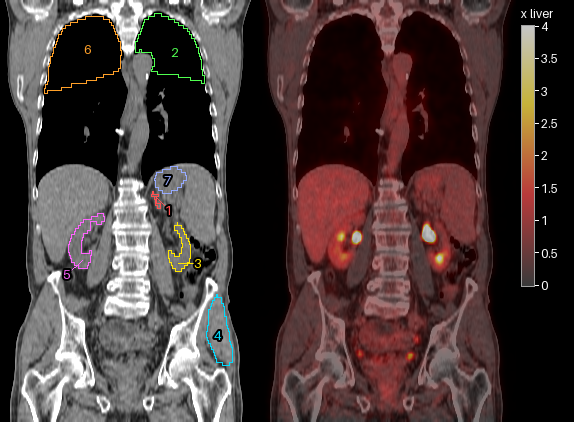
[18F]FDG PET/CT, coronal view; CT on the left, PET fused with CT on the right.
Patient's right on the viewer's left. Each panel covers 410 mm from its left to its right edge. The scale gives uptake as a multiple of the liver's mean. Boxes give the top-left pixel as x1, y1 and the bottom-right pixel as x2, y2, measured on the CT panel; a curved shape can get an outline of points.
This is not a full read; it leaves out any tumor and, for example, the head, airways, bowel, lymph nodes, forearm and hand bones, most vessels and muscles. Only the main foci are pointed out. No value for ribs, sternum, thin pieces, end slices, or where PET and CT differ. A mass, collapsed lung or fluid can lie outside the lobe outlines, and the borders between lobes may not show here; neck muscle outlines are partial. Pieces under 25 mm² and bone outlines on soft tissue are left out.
The plane lies in the middle of the trunk.
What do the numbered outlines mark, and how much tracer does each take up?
1: left adrenal gland
2: left upper lobe, mean uptake 0.2 times the liver's
3: left kidney, mean uptake 1.9 times the liver's
4: left gluteus medius, mean uptake 0.3 times the liver's
5: right kidney, mean uptake 1.5 times the liver's
6: right upper lobe, mean uptake 0.2 times the liver's
7: stomach, mean uptake 0.9 times the liver's
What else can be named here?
Right adrenal gland: x1=108 y1=194 x2=111 y2=202
Liver: x1=37 y1=166 x2=108 y2=262; here 1.0 times the whole liver's mean
Left lower lobe: x1=142 y1=72 x2=216 y2=180; mean uptake 0.2 times the liver's
Right lower lobe: x1=36 y1=69 x2=126 y2=183; mean uptake 0.3 times the liver's
Spleen: x1=178 y1=163 x2=215 y2=243; mean uptake 0.7 times the liver's
Aorta: x1=127 y1=53 x2=151 y2=168; mean uptake 0.7 times the liver's
Left iliac vein: x1=149 y1=313 x2=162 y2=324
Right gluteus medius: x1=20 y1=284 x2=53 y2=371; mean uptake 0.3 times the liver's
Left gluteus minimus: x1=196 y1=316 x2=212 y2=365; mean uptake 0.3 times the liver's
Right gluteus minimus: outline 56,313 59,316 61,325 58,349 54,353 51,362 36,371 34,366 40,363 45,353 48,352 53,333 53,319; mean uptake 0.4 times the liver's
Left psoas: x1=151 y1=219 x2=171 y2=293; mean uptake 0.2 times the liver's
Left iliopsoas: x1=176 y1=303 x2=196 y2=321; mean uptake 0.3 times the liver's
Right psoas: x1=87 y1=216 x2=110 y2=283; mean uptake 0.3 times the liver's
Right iliacus: x1=60 y1=288 x2=84 y2=315; mean uptake 0.4 times the liver's
Left ilium and acetabulum: outline 206,278 211,278 218,290 203,309 196,331 195,343 199,353 198,358 181,358 180,362 171,366 169,371 176,387 169,387 168,383 158,383 158,375 164,362 171,331 175,325 180,325 181,322 186,322 187,319 194,316 197,309 206,299; mean uptake 0.3 times the liver's
Left inferior pubic (ischiopubic) ramus and ischium: x1=143 y1=397 x2=153 y2=408; mean uptake 0.3 times the liver's
Right ilium and acetabulum: outline 51,272 59,272 58,287 67,312 83,322 83,340 93,372 91,387 90,383 87,383 86,387 78,387 80,369 73,365 72,362 59,362 59,359 56,358 56,353 61,343 62,322 58,297 53,293 53,288 48,280; mean uptake 0.3 times the liver's
Right inferior pubic (ischiopubic) ramus and ischium: x1=97 y1=397 x2=109 y2=412; mean uptake 0.4 times the liver's
Sacrum: x1=104 y1=297 x2=148 y2=318; mean uptake 0.6 times the liver's
Left clavicle: x1=170 y1=0 x2=178 y2=2
Right clavicle: x1=74 y1=0 x2=82 y2=5
Left femur: x1=169 y1=353 x2=230 y2=421; mean uptake 0.1 times the liver's
Right femur: x1=22 y1=356 x2=82 y2=421; mean uptake 0.2 times the liver's
Left humerus: x1=200 y1=0 x2=230 y2=18; mean uptake 0.1 times the liver's
Right humerus: x1=22 y1=0 x2=52 y2=15; mean uptake 0.2 times the liver's
Left scapula: x1=203 y1=13 x2=218 y2=24 and x1=184 y1=0 x2=189 y2=2
Right scapula: x1=18 y1=75 x2=22 y2=99 and x1=35 y1=13 x2=46 y2=21
Vertebrae (parts of 9 levels): x1=100 y1=0 x2=107 y2=2 and x1=110 y1=0 x2=123 y2=12 and x1=149 y1=0 x2=153 y2=2 and x1=129 y1=3 x2=142 y2=8 and x1=112 y1=9 x2=141 y2=33 and x1=120 y1=34 x2=136 y2=49 and x1=124 y1=50 x2=132 y2=52 and x1=118 y1=188 x2=140 y2=205 and x1=113 y1=206 x2=149 y2=227 and x1=114 y1=231 x2=149 y2=252 and x1=112 y1=253 x2=147 y2=274 and x1=107 y1=278 x2=149 y2=299; mean uptake 0.5 times the liver's
Right ribs: outline 100,6 102,6 103,9 109,9 110,15 112,16 114,21 112,21 111,18 108,18 107,15 100,15 99,12 94,12 94,9 99,9 and x1=69 y1=13 x2=87 y2=21 and x1=54 y1=25 x2=60 y2=33 and x1=47 y1=41 x2=53 y2=49 and x1=43 y1=56 x2=48 y2=65 and x1=40 y1=75 x2=46 y2=83 and x1=38 y1=97 x2=43 y2=108 and x1=37 y1=119 x2=41 y2=133 and x1=33 y1=150 x2=37 y2=165 and x1=33 y1=188 x2=36 y2=199
Left ribs: x1=140 y1=9 x2=150 y2=18 and x1=170 y1=16 x2=184 y2=24 and x1=192 y1=31 x2=199 y2=40 and x1=200 y1=50 x2=206 y2=58 and x1=203 y1=66 x2=209 y2=77 and x1=205 y1=84 x2=211 y2=93 and x1=210 y1=103 x2=216 y2=115 and x1=212 y1=125 x2=216 y2=140 and x1=214 y1=153 x2=218 y2=168 and x1=217 y1=184 x2=221 y2=196
On PET there is increased uptake at x1=162 y1=222 x2=175 y2=243 and x1=175 y1=253 x2=183 y2=265, in or next to the left kidney (highest among them: peak over 4 x liver, where the scale ends). On PET there is increased uptake at x1=78 y1=231 x2=84 y2=240, x1=82 y1=253 x2=85 y2=258 and x1=91 y1=231 x2=101 y2=243, in or next to the right kidney (highest among them: peak over 4 x liver, where the scale ends).